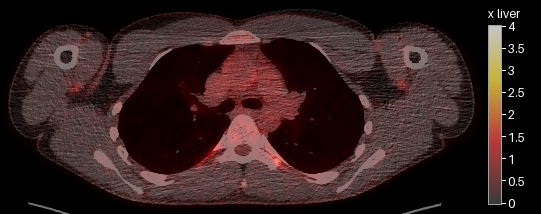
[18F]FDG PET/CT, transverse slice; fused image.
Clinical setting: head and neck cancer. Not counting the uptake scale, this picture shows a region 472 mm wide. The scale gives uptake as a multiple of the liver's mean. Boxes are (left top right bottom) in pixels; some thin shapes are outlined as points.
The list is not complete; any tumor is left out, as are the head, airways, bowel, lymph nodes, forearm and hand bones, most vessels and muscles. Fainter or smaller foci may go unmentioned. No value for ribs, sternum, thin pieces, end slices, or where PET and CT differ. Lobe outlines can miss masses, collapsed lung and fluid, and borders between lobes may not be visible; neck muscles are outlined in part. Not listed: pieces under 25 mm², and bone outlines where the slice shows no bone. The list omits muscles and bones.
Thoracic level.
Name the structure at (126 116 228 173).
Right lower lobe, mean uptake 0.3 times the liver's.
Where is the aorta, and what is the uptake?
At (228 62 256 87) and (257 107 279 129); mean uptake 0.8 times the liver's.
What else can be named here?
Pulmonary artery: (258 70 294 117); mean uptake 0.8 times the liver's
Left lower lobe: (267 122 349 173); mean uptake 0.3 times the liver's
Right upper lobe: (119 47 231 145); mean uptake 0.2 times the liver's
Left upper lobe: (260 42 362 149); mean uptake 0.2 times the liver's